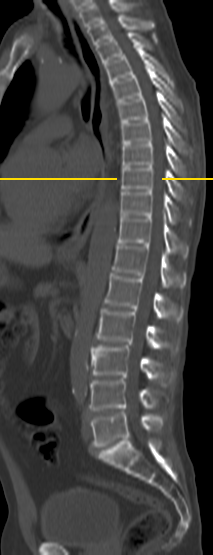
The yellow line on this side view shows where the following axial slice lies.
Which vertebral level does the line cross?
The line runs through the body of T9.
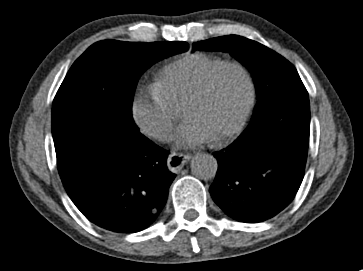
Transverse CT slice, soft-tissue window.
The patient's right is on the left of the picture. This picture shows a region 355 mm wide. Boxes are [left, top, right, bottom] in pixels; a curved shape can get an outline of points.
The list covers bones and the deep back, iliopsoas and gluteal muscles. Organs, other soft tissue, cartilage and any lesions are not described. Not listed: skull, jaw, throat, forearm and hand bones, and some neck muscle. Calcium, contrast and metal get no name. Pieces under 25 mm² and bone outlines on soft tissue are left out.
On this slice:
- Part of T8: [191, 237, 197, 251]
- T9 vertebra: [161, 177, 222, 241]
- Left 5th rib: [260, 39, 268, 45]
- Left 6th rib: [297, 65, 314, 94]
- Left 7th rib: [309, 119, 319, 156]
- Left 8th rib: outline 309,169 313,171 313,176 307,193 291,213 295,205 295,195
- Left 9th rib: [221, 220, 268, 231]
- Right 6th rib: [47, 65, 66, 104]
- Right 7th rib: [46, 135, 56, 171]
- Right 8th rib: outline 64,197 70,199 74,207 90,223 91,228 100,236 86,230 71,215 71,212 64,205
- Right 9th rib: [126, 223, 162, 241]
- Sternum: [160, 25, 188, 40]
- Left deep back muscles: [198, 231, 245, 250]
- Right deep back muscles: [143, 232, 190, 253]